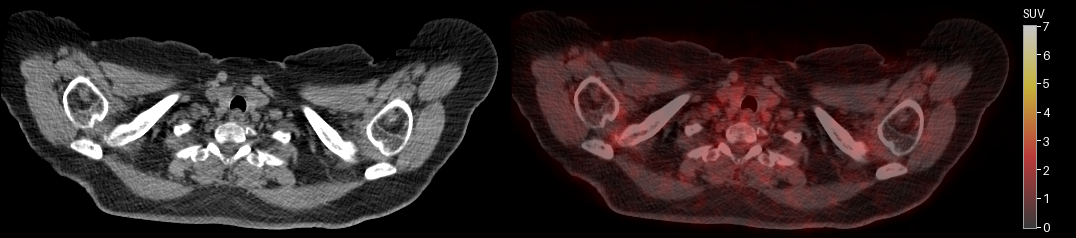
18F-FDG PET/CT, axial view; CT on the left, PET fused with CT on the right.
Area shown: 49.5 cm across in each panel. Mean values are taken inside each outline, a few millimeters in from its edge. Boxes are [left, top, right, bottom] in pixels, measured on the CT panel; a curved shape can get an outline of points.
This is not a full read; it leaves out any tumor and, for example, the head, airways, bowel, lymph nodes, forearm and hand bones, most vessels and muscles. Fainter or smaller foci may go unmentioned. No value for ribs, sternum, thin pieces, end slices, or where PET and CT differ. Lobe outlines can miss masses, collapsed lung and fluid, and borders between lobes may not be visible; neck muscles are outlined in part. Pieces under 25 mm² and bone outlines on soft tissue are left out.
Level of the thoracic inlet.
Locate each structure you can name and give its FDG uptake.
Outlined structures:
Left thyroid lobe: [246, 92, 257, 111]
Right thyroid lobe: [219, 92, 231, 111]
Left deep back muscles: [232, 161, 260, 185]; SUVmean 1.1
Right deep back muscles: [194, 157, 220, 180]; SUVmean 1.0
Left clavicle: outline 306,109 341,138 358,147 353,160 345,160 325,144 310,122; SUVmean 0.9
Right clavicle: outline 173,95 176,96 174,101 138,137 120,145 105,140 109,130 132,122; SUVmean 0.9
Left humerus: [367, 98, 411, 156]; SUVmean 0.6
Right humerus: [64, 76, 107, 129]; SUVmean 0.8
Left scapula: [366, 158, 394, 178]; SUVmean 0.9
Right scapula: [72, 136, 101, 158]; SUVmean 0.7
Vertebrae (parts of two levels): [215, 123, 245, 142] and [192, 144, 217, 160] and [240, 146, 250, 149] and [211, 149, 250, 165] and [248, 153, 262, 165]; SUVmean 1.4
Right ribs: [175, 124, 190, 134] and [178, 147, 197, 157]
Left ribs: [272, 132, 290, 142] and [259, 153, 280, 163]